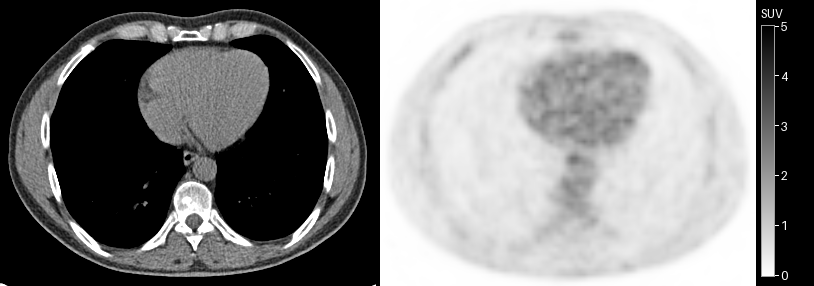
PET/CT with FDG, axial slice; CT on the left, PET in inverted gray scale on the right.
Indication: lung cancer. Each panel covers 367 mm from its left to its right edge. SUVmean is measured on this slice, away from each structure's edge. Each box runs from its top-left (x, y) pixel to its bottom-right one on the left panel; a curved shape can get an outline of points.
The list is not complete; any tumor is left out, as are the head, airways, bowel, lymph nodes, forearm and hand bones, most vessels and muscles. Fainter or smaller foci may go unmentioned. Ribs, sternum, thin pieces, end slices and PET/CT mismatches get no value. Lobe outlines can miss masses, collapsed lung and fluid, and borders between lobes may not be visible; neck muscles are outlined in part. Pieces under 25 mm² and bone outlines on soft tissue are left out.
The slice passes through the chest.
Anatomy and uptake:
- Left lower lobe: (216, 119) to (327, 239); SUVmean 0.5
- Right lower lobe: (53, 119) to (184, 247); SUVmean 0.5
- Right middle lobe: (50, 40) to (169, 155); SUVmean 0.4
- Left upper lobe: (233, 36) to (324, 138); SUVmean 0.4
- Myocardium: outline (237, 50) (253, 51) (266, 60) (270, 70) (270, 92) (258, 121) (244, 138) (230, 145) (214, 145) (208, 137) (219, 139) (239, 130) (250, 118) (264, 89) (264, 73) (259, 63) (249, 56) (239, 56) (226, 66) (215, 92) (199, 110) (198, 125) (194, 122) (191, 105) (197, 93) (214, 68); SUVmean 1.9
- Left atrium: (199, 128) to (207, 138)
- Right atrium: (137, 83) to (190, 142); SUVmean 1.9
- Left ventricle: (197, 57) to (263, 138); SUVmean 2.0
- Right ventricle: (153, 46) to (233, 109); SUVmean 1.9
- Aorta: (193, 157) to (216, 181); SUVmean 1.7
- Inferior vena cava: (171, 137) to (183, 144)
- Left deep back muscles: (199, 236) to (249, 262); SUVmean 0.7
- Right deep back muscles: (150, 237) to (189, 262); SUVmean 0.8
- Sternum: (172, 31) to (205, 40)
- Vertebrae (parts of two levels): (174, 182) to (212, 230) and (187, 236) to (201, 249); SUVmean 1.8
- Right ribs: (57, 46) to (90, 84) and (42, 114) to (49, 147) and (50, 165) to (59, 202) and outline (173, 213) (176, 215) (176, 221) (163, 241) (149, 249) (144, 247) (161, 230) and (71, 223) to (110, 256)
- Left ribs: (290, 45) to (320, 82) and (327, 113) to (335, 141) and (324, 157) to (333, 192) and (284, 210) to (318, 247) and outline (213, 210) (234, 233) (249, 244) (244, 245) (228, 239) (211, 220)